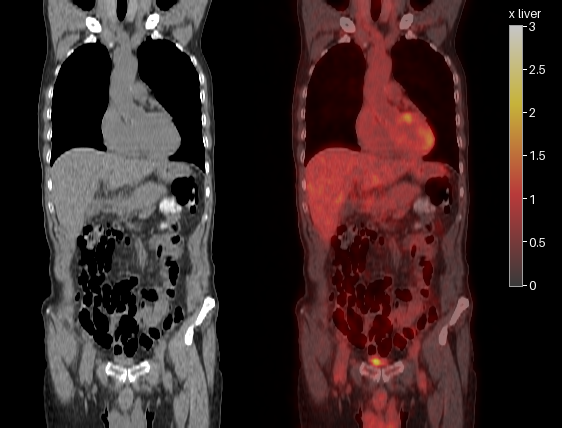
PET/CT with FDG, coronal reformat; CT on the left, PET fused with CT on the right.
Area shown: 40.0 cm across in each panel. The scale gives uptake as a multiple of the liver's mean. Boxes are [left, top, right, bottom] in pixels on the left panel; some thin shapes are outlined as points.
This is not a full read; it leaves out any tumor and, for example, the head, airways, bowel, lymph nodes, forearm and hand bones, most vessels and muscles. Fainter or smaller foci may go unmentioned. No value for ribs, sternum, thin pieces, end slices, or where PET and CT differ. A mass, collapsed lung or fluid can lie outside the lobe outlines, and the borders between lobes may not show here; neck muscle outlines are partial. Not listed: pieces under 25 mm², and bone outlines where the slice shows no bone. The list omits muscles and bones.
The plane lies in the front part of the trunk.
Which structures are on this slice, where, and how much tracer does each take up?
[{"structure": "bladder", "location": "[115, 359, 132, 365]", "uptake": "up to 2.3 x liver"}, {"structure": "gallbladder", "location": "[84, 200, 99, 221]", "uptake": "about 0.5 x liver"}, {"structure": "liver", "location": "[53, 147, 162, 240]", "uptake": "here 1.0 times the whole liver's mean"}, {"structure": "lower lobe of the left lung", "location": "[171, 137, 204, 171]", "uptake": "about 0.2 x liver"}, {"structure": "lower lobe of the right lung", "location": "outline 73,131 75,134 88,134 89,137 94,137 95,141 100,141 104,149 95,149 94,146 70,146 69,149 64,149 63,152 60,152 53,159 51,165 53,141 59,141 60,137 64,137 65,134 72,134", "uptake": "about 0.3 x liver"}, {"structure": "middle lobe of the right lung", "location": "[51, 97, 107, 143]", "uptake": "about 0.2 x liver"}, {"structure": "upper lobe of the left lung", "location": "[137, 37, 201, 143]", "uptake": "about 0.2 x liver"}, {"structure": "upper lobe of the right lung", "location": "[54, 44, 110, 102]", "uptake": "about 0.3 x liver"}, {"structure": "pancreas", "location": "[117, 184, 162, 211]", "uptake": "about 0.7 x liver"}, {"structure": "stomach with its contents", "location": "[158, 162, 189, 183]", "uptake": "about 0.8 x liver"}, {"structure": "left lobe of the thyroid", "location": "[126, 0, 136, 21]", "uptake": "about 0.6 x liver"}, {"structure": "right lobe of the thyroid", "location": "[108, 0, 117, 24]", "uptake": "about 0.7 x liver"}, {"structure": "heart muscle", "location": "outline 146,112 167,112 167,115 170,116 178,128 181,134 181,143 179,149 173,152 172,155 167,155 166,158 155,158 154,155 149,155 139,146 135,128 141,131 143,140 155,153 168,153 177,143 177,137 172,125 165,118 147,118"}, {"structure": "right atrium", "location": "[101, 106, 130, 152]", "uptake": "about 0.8 x liver"}, {"structure": "left ventricle", "location": "[136, 116, 176, 152]", "uptake": "about 1.0 x liver"}, {"structure": "right ventricle", "location": "[126, 128, 143, 155]", "uptake": "about 0.7 x liver"}, {"structure": "aorta", "location": "[110, 56, 137, 121]", "uptake": "about 0.8 x liver"}, {"structure": "left external iliac or femoral artery", "location": "[159, 337, 165, 349]"}, {"structure": "left femoral artery", "location": "[168, 372, 170, 377]"}, {"structure": "right external iliac or femoral artery", "location": "[80, 344, 90, 380]"}, {"structure": "left external iliac or femoral vein", "location": "[155, 347, 162, 365]"}, {"structure": "right external iliac or femoral vein", "location": "[86, 350, 95, 377]"}, {"structure": "portal or splenic vein", "location": "[102, 178, 107, 180]"}, {"structure": "pulmonary artery", "location": "[132, 84, 146, 102]", "uptake": "about 0.7 x liver"}]
Increased uptake in or close to the bladder lies at [120, 359, 124, 361]; up to 2.3 x liver.